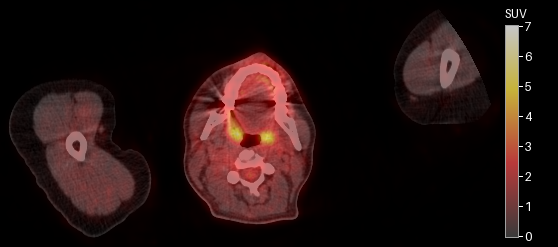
PET/CT with FDG, axial view; fused image.
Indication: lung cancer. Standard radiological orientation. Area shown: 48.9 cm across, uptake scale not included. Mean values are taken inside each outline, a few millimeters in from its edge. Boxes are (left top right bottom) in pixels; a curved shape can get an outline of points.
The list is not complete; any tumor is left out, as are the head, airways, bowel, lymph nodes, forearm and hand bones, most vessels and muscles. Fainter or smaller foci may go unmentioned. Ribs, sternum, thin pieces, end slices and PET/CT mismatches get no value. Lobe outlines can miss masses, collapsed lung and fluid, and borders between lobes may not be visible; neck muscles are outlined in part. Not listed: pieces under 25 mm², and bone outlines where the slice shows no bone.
Level of the upper cervical spine.
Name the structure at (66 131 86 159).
Right humerus, SUVmean about 0.9.
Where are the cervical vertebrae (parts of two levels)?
At (239 150 253 158) and (236 155 273 174) and (228 172 238 183) and (242 176 263 194).
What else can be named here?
Left humerus: (440 47 458 86); SUVmean about 0.6
There is a focus of increased uptake at the level of the upper neck, right of the midline, in front of the spine (peak SUV 5.8 in this picture), at (228 120 243 141). Focal uptake at the level of the upper neck, left of the midline, in front of the spine, at (259 131 274 144): peak SUV 5.4 in this picture.